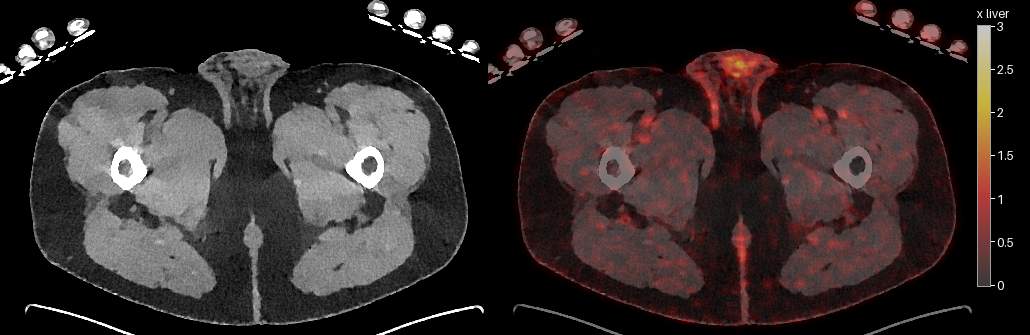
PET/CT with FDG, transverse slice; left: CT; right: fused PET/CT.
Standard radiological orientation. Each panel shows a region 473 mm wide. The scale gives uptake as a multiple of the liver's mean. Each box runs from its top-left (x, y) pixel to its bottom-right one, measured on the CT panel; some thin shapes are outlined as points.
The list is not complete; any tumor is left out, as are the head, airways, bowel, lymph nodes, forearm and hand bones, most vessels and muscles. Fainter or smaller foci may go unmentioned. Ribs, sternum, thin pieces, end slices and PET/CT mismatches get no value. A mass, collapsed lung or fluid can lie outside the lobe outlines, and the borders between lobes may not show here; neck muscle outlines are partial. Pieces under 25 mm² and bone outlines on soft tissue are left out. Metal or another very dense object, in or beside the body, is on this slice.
Level of the upper thighs, below the pelvic bones.
The left gluteus maximus is at (298, 204) to (408, 291), mean uptake 0.2 times the liver's. Right gluteus maximus (89, 208) to (211, 292): mean uptake 0.2 times the liver's. The left femur is at (345, 144) to (384, 188), mean uptake 0.1 times the liver's. The right femur is at (110, 144) to (146, 189), mean uptake 0.1 times the liver's.